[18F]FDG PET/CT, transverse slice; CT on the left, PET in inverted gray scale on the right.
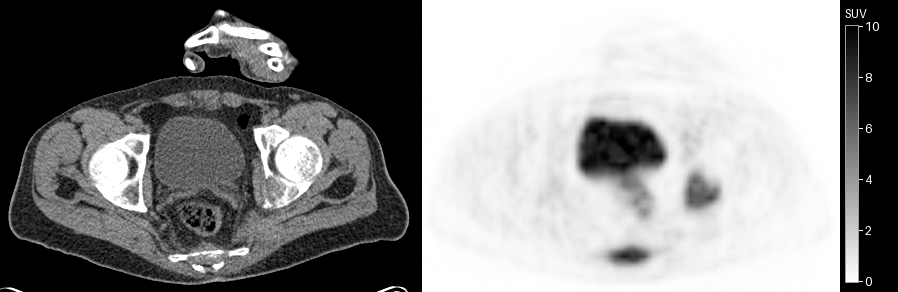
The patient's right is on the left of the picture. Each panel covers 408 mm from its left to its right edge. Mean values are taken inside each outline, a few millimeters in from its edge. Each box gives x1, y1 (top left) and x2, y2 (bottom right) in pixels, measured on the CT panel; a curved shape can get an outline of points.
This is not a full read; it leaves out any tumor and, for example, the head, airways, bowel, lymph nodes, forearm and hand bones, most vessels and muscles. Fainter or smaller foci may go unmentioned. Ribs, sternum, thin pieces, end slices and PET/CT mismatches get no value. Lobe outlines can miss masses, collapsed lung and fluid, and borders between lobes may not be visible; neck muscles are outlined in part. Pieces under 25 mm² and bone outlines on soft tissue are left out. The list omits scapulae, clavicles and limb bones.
The slice passes through the pelvis.
Anatomy and uptake:
Left iliac artery: x1=271 y1=108 x2=279 y2=116
Right iliac artery: x1=125 y1=114 x2=133 y2=123
Left iliac vein: x1=262 y1=113 x2=272 y2=124
Right iliac vein: x1=133 y1=117 x2=142 y2=129
Left gluteus maximus: outline 362,201 372,202 372,207 355,220 303,233 265,257 257,257 254,253 254,247 263,236 296,217; SUVmean about 0.6
Right gluteus maximus: outline 49,205 84,208 119,217 141,228 164,251 170,264 156,263 112,241 71,229 49,215; SUVmean about 0.7
Left gluteus medius: x1=328 y1=147 x2=366 y2=204; SUVmean about 0.6
Right gluteus medius: x1=33 y1=139 x2=70 y2=204; SUVmean about 0.7
Left gluteus minimus: outline 337,134 346,145 344,169 326,192 313,196 314,188 333,164 334,137; SUVmean about 0.7
Right gluteus minimus: outline 71,145 75,147 76,167 99,194 99,198 85,192 63,170 63,159; SUVmean about 0.7
Left iliopsoas: x1=279 y1=105 x2=322 y2=130; SUVmean about 0.9
Right iliopsoas: x1=85 y1=110 x2=125 y2=136; SUVmean about 0.7
Left hip bone: x1=254 y1=125 x2=310 y2=207; SUVmean about 1.6 outside the focus
Right hip bone: x1=97 y1=133 x2=149 y2=212; SUVmean about 1.1
Sacrum: x1=170 y1=248 x2=247 y2=269; no mean, as the focus overlaps it
A focus of increased uptake lies at the edge of the sacrum, at x1=186 y1=246 x2=226 y2=263; peak SUV 8.9 in this picture. There is a focus of increased uptake in the left hip bone (peak SUV 7.1 in this picture), at x1=263 y1=174 x2=296 y2=208.
There is increased uptake at x1=155 y1=117 x2=244 y2=204 (peak over SUV 10, where the scale ends).